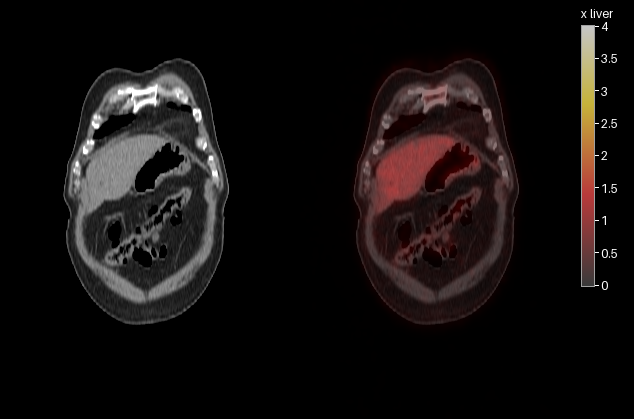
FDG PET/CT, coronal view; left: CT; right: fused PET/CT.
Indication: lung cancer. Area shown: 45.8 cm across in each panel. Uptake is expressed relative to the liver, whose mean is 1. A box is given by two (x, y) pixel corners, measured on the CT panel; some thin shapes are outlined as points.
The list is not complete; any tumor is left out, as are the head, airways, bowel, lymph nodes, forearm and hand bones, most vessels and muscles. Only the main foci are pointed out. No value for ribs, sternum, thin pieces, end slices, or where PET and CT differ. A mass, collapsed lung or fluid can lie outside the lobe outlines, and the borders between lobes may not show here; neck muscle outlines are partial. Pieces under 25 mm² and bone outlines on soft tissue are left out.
The plane lies in the front part of the trunk.
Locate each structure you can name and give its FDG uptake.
Liver, (85, 134)-(166, 212), here 0.9 times the whole liver's mean. Middle lobe of the right lung: (94, 116)-(132, 137). The upper lobe of the left lung is at (182, 106)-(190, 108) and (168, 103)-(175, 105). Stomach with its contents, (131, 141)-(190, 193), about 0.4 x liver. The sternum is at (132, 88)-(156, 112).